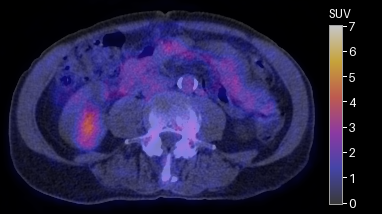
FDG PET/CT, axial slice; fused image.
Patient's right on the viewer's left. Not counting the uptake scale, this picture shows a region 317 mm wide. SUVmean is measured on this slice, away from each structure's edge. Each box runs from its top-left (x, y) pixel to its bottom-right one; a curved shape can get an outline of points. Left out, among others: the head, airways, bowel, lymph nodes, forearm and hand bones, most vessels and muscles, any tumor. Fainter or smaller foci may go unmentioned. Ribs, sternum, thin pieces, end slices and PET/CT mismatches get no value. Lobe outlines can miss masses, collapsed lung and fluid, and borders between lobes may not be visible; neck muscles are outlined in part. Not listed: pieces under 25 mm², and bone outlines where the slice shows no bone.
The slice passes through the abdomen.
Outlined structures:
Left kidney: (239, 128) to (246, 136)
Right kidney: (59, 82) to (107, 147); SUVmean 2.0
Aorta: (177, 74) to (196, 90); SUVmean 1.9
Inferior vena cava: (144, 83) to (163, 93)
Left deep back muscles: (176, 154) to (232, 192); SUVmean 0.8
Right deep back muscles: (96, 153) to (160, 192); SUVmean 0.7
Left psoas: (197, 97) to (224, 139); SUVmean 0.8
Right psoas: (108, 96) to (141, 136); SUVmean 0.8
Vertebrae (parts of two levels): (125, 107) to (215, 155) and (150, 147) to (161, 155) and (174, 147) to (187, 156) and (164, 154) to (170, 179); SUVmean 1.9
On PET there is increased uptake at (85, 122) to (90, 130), in or next to the right kidney (peak SUV 4.2 in this picture).